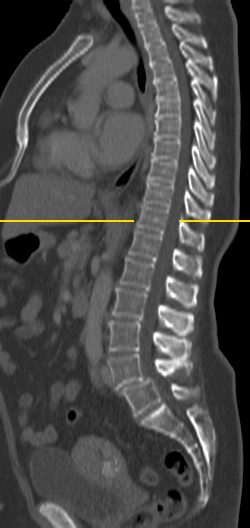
Sagittal CT along the spine; the yellow line, broken over the vertebra, marks the level of the next picture.
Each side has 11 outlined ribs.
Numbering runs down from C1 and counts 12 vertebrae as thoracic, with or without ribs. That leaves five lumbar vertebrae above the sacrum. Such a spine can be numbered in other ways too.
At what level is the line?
Level: T11.
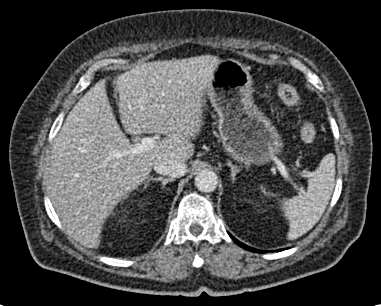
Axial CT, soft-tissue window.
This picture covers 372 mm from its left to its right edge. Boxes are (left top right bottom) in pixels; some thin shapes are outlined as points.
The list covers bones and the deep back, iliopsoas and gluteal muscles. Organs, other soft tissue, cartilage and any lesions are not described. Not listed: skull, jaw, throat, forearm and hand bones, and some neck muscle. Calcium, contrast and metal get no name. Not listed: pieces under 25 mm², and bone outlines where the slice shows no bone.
On this slice:
Part of T10: (193 256 202 266)
T11 vertebra: (175 193 220 243)
Left 7th rib: (311 74 322 89)
Left 8th rib: (331 117 338 136)
Left 9th rib: (332 179 341 204)
Left 10th rib: (263 247 296 258)
Left 11th rib: (216 220 230 241)
Right 7th rib: (75 77 88 90)
Right 8th rib: (49 113 62 136)
Right 9th rib: (45 197 59 226)
Right 10th rib: (100 257 131 266)
Right 11th rib: (165 223 176 244)
Left deep back muscles: (202 245 254 275)
Right deep back muscles: (142 245 191 276)